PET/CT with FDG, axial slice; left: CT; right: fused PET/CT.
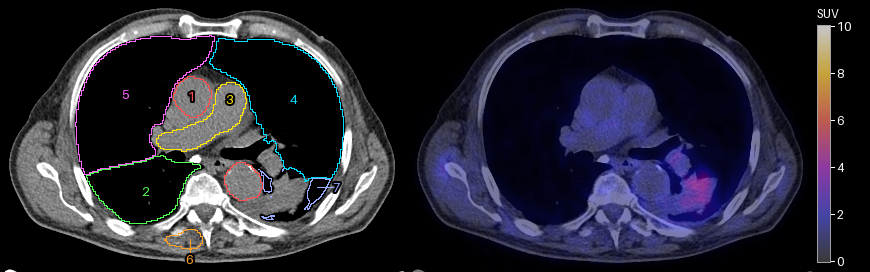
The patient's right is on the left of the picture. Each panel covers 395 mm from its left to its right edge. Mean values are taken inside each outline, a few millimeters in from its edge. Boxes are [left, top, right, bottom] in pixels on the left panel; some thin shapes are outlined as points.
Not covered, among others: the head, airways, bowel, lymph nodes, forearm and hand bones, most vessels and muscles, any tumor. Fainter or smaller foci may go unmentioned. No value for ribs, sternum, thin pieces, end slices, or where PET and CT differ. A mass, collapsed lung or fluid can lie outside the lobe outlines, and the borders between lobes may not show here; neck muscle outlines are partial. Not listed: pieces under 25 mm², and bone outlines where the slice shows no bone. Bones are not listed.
Thoracic level.
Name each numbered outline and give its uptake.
1: aorta, SUVmean about 1.3
2: right lower lobe, SUVmean about 0.5
3: pulmonary artery, SUVmean about 1.3
4: left upper lobe, SUVmean about 0.4
5: right upper lobe, SUVmean about 0.4
6: right deep back muscles, SUVmean about 1.0
7: left lower lobe
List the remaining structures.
Left deep back muscles: [212, 229, 251, 249]; SUVmean about 1.0
Focal uptake in the chest, left of the midline, next to the left upper lobe and the left lower lobe, at [273, 172, 303, 207]: peak SUV 4.4 in this picture.